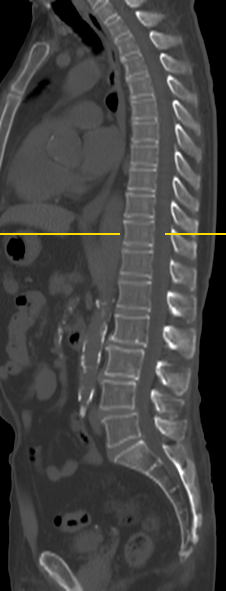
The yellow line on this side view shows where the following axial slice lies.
The slice is at T11.
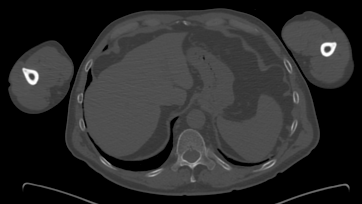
CT, axial slice, bone window.
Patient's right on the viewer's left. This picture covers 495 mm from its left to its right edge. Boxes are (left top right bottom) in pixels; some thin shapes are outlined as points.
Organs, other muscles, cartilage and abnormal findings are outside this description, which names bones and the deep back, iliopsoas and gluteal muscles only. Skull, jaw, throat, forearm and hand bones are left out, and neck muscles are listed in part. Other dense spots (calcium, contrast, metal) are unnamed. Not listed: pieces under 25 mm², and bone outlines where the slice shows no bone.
Anatomy:
Part of T10: (191 176 194 181)
T11: (172 129 215 170)
Left rib 7: (284 58 291 72)
Left rib 8: (293 91 298 102)
Left rib 9: (291 119 296 134)
Left rib 10: (254 159 275 171)
Left rib 11: (216 158 232 170)
Right rib 7: (84 59 92 70)
Right rib 8: (78 93 82 102)
Right rib 9: (79 118 83 129)
Right rib 10: (99 155 114 169)
Right rib 11: (145 169 162 176)
Left humerus: (320 42 336 56)
Right humerus: (22 67 39 85)
Left paraspinal muscles: (196 167 238 184)
Right paraspinal muscles: (151 169 189 184)